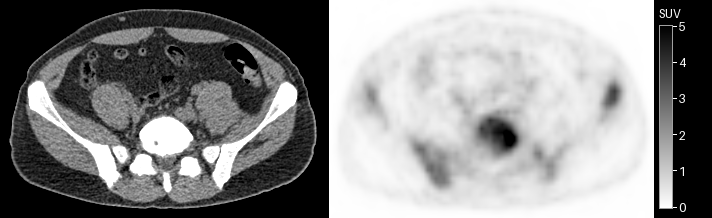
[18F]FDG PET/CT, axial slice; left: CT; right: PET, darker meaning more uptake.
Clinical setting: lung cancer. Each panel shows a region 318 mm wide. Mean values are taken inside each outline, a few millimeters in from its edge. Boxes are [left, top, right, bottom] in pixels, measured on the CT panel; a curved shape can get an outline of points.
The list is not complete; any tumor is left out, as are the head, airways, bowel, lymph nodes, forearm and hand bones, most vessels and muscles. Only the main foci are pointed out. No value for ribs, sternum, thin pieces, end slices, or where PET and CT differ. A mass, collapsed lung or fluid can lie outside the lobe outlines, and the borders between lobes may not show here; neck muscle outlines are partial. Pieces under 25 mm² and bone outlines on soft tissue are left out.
The slice passes through the pelvis.
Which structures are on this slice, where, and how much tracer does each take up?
The left iliac artery is at [191, 85, 201, 93]. The right iliac artery is at [126, 93, 133, 102]. Left iliac vein, [176, 105, 196, 121], SUVmean 1.4. Right iliac vein at [129, 103, 141, 121]. Left deep back muscles, [174, 177, 213, 199], SUVmean 0.5. Right deep back muscles, [119, 174, 161, 199], SUVmean 0.7. The left gluteus medius is at [233, 111, 293, 172], SUVmean 0.5. Right gluteus medius [29, 114, 96, 172]: SUVmean 0.5. Left psoas, [194, 82, 236, 130], SUVmean 0.5. The left iliacus is at outline 271,93 272,104 261,121 238,138 226,141 226,133 245,114 253,113, SUVmean 0.5. Right psoas, [93, 85, 128, 126], SUVmean 0.5. The right iliacus is at [56, 103, 112, 141], SUVmean 0.6. Left ilium outline 284,82 294,85 294,104 237,151 228,180 222,187 218,186 213,180 213,171 221,148 245,138 264,120: SUVmean 2.1. The right ilium is at outline 37,79 44,84 59,117 72,130 94,144 106,145 117,173 110,187 101,177 97,162 87,147 31,109 28,88, SUVmean 1.9. Sacrum: [203, 147, 219, 163] and [112, 147, 128, 163] and [135, 154, 148, 161] and [187, 159, 197, 164]. Vertebra, [140, 118, 191, 153] and [140, 164, 153, 173] and [181, 164, 192, 175] and [164, 174, 169, 190], SUVmean 4.0.